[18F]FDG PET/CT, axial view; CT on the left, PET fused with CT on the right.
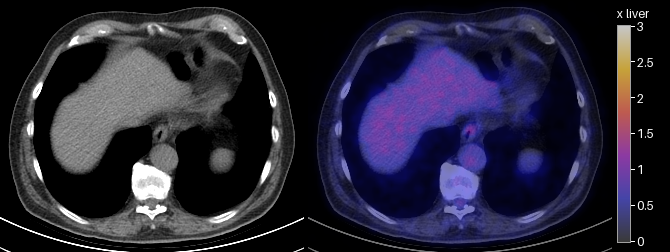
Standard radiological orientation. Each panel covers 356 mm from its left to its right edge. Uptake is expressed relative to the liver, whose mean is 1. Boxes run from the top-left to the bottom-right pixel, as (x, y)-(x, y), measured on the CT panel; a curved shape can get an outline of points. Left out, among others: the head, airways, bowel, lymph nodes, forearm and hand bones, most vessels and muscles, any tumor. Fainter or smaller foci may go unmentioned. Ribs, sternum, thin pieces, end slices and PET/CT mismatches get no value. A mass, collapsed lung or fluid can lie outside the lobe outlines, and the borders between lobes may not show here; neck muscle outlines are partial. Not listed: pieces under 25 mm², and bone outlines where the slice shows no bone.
Lower chest and upper abdomen.
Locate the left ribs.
At (269, 92)-(275, 106) and (272, 127)-(277, 141) and (261, 162)-(270, 183) and (209, 211)-(236, 222).
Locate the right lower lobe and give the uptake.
Outline (71, 81) (75, 83) (74, 87) (57, 101) (47, 129) (51, 156) (67, 175) (86, 177) (95, 172) (106, 157) (113, 139) (121, 131) (144, 126) (150, 129) (150, 147) (130, 167) (127, 197) (109, 215) (88, 216) (72, 211) (53, 196) (40, 169) (34, 144) (34, 115) (39, 95) (43, 88); mean uptake 0.2 times the liver's.
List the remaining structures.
Spleen: (212, 151)-(229, 166)
Aorta: (151, 144)-(178, 170); mean uptake 0.7 times the liver's
Myocardium: (202, 84)-(225, 107)
Right deep back muscles: (105, 215)-(147, 233); mean uptake 0.3 times the liver's
Right ribs: (33, 83)-(42, 98) and (28, 121)-(33, 135) and (34, 159)-(42, 180) and (58, 206)-(86, 223)
Inferior vena cava: (120, 113)-(143, 126)
Vertebra: (133, 167)-(168, 199) and (137, 207)-(165, 218); mean uptake 0.6 times the liver's
Left deep back muscles: (156, 214)-(199, 231); mean uptake 0.3 times the liver's
Stomach: (166, 54)-(196, 82)
Right middle lobe: (43, 45)-(102, 87); mean uptake 0.2 times the liver's
Liver: (56, 51)-(185, 161); here 0.8 times the whole liver's mean
Left lower lobe: (175, 104)-(270, 215); mean uptake 0.2 times the liver's
Left upper lobe: (234, 54)-(269, 105); mean uptake 0.1 times the liver's